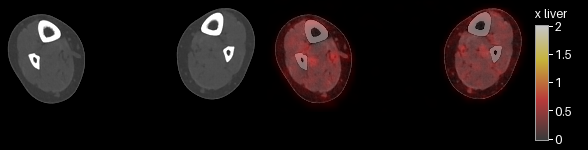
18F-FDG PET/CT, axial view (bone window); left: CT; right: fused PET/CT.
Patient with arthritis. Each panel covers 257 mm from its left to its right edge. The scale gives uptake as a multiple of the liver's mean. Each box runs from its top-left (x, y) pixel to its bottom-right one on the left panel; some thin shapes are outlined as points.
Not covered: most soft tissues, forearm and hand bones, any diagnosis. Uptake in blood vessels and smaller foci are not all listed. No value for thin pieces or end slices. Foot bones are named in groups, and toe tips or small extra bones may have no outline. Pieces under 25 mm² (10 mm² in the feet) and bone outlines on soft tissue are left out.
Lower legs.
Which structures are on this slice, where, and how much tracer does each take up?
[{"structure": "left fibula", "location": "(224, 45) to (235, 61)"}, {"structure": "right fibula", "location": "(29, 51) to (40, 69)"}, {"structure": "left tibia", "location": "(201, 12) to (224, 35)", "uptake": "mean uptake 0.1 times the liver's"}, {"structure": "right tibia", "location": "(38, 19) to (60, 43)", "uptake": "mean uptake 0.1 times the liver's"}]